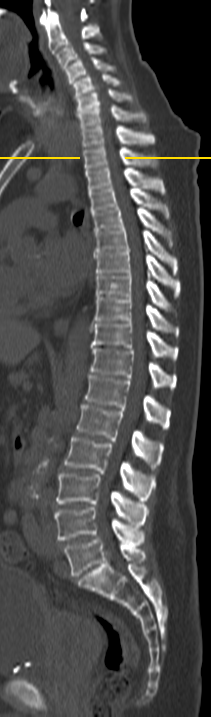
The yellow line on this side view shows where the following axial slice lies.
Level: T2.
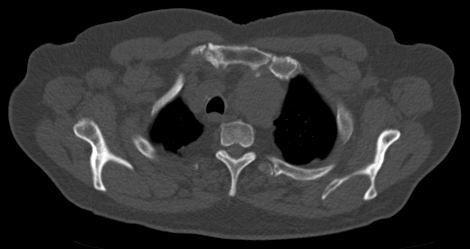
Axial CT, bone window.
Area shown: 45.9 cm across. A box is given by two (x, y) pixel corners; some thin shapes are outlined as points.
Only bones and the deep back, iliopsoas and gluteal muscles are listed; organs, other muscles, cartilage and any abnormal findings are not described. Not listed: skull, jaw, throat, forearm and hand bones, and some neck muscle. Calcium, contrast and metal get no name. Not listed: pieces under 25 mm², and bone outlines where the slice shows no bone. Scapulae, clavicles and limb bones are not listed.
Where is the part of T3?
At (260, 163)-(273, 174).
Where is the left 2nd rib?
At (337, 105)-(352, 143).
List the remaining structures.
Left 1st rib: (274, 56)-(301, 78)
T2 vertebra: (220, 121)-(253, 146) and outline (220, 150) (234, 160) (244, 154) (254, 155) (254, 159) (239, 170) (233, 196) (229, 194) (231, 172) (224, 162) (215, 157)
Left 3rd rib: (267, 156)-(332, 178)
Right 2nd rib: (134, 136)-(155, 158)
Sternum: (208, 44)-(267, 69)
Right deep back muscles: (193, 162)-(229, 194)
Left deep back muscles: (240, 167)-(278, 197)
Right 1st rib: (151, 76)-(182, 115)